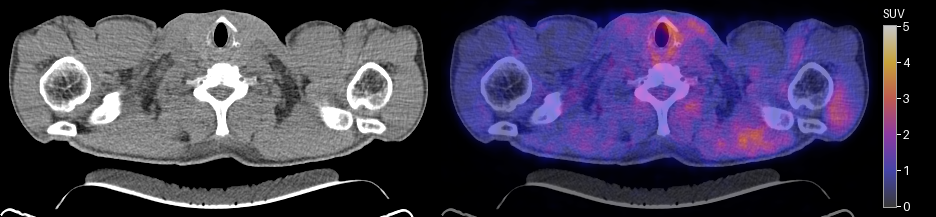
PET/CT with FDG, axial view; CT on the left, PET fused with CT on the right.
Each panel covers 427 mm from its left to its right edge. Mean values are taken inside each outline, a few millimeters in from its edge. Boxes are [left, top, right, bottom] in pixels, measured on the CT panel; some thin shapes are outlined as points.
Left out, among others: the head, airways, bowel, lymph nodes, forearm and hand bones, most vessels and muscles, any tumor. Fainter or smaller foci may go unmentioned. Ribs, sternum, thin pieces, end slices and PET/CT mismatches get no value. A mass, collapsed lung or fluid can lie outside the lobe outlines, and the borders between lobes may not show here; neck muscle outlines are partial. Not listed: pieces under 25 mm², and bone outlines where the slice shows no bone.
Level of the lower cervical spine.
[{"structure": "right thyroid lobe", "location": "[201, 51, 205, 57]"}, {"structure": "left deep back muscles (part)", "location": "[229, 102, 255, 135]", "uptake": "SUVmean 1.7"}, {"structure": "right deep back muscles (part)", "location": "[183, 102, 212, 133]", "uptake": "SUVmean 1.3"}, {"structure": "left clavicle", "location": "[315, 104, 352, 128]", "uptake": "SUVmean 1.1"}, {"structure": "right clavicle", "location": "[89, 93, 121, 123]", "uptake": "SUVmean 1.0"}, {"structure": "left humerus", "location": "[347, 62, 392, 113]", "uptake": "SUVmean 0.7"}, {"structure": "right humerus", "location": "[40, 56, 90, 112]", "uptake": "SUVmean 0.6"}, {"structure": "left scapula", "location": "[356, 110, 384, 133]", "uptake": "SUVmean 0.7"}, {"structure": "right scapula", "location": "[48, 120, 75, 135]", "uptake": "SUVmean 0.7"}, {"structure": "cervical vertebrae (parts of two levels)", "location": "[214, 64, 230, 66] and outline 214,67 236,67 239,81 250,78 256,81 227,107 224,113 226,134 217,134 216,110 206,100 197,99 194,87 187,83 204,77", "uptake": "SUVmean 1.4"}]
A focus of increased uptake lies in the lower neck, near the midline, in front of the spine, at [222, 22, 239, 41]; peak SUV 3.3 in this picture. A focus of increased uptake lies in the lower neck, near the midline, in front of the spine, at [227, 47, 232, 54]; peak SUV 2.9 in this picture.